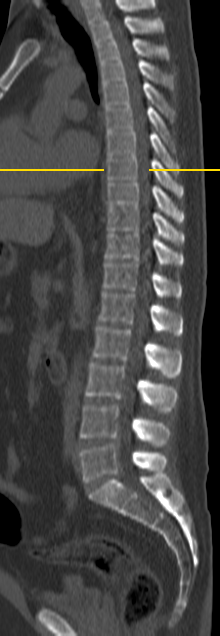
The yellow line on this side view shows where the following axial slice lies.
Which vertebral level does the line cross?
The slice is at T8.
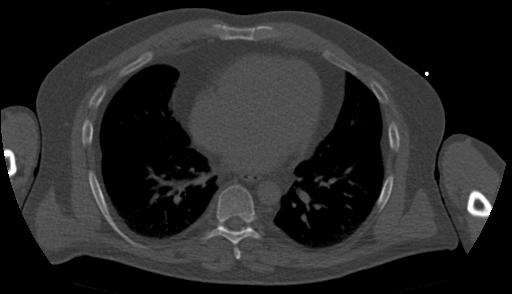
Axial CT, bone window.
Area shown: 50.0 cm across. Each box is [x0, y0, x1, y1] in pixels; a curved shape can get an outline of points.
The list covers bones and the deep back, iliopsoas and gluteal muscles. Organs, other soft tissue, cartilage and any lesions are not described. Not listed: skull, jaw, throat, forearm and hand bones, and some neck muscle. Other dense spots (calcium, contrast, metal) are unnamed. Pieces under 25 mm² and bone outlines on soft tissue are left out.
Part of T7 at [234, 247, 239, 257]. T8 vertebra: [200, 186, 260, 243]. Left 5th rib: [330, 58, 356, 74]. Left 6th rib: [371, 83, 387, 103]. The left 7th rib is at [389, 124, 399, 151]. The left 8th rib is at [377, 176, 391, 212]. Right 5th rib: [120, 53, 151, 75]. Right 6th rib at [89, 87, 105, 106]. The right 7th rib is at [83, 121, 91, 145]. Right 8th rib at outline 91,173 96,178 106,211 114,225 129,240 142,246 132,245 124,239 106,219 92,191 89,180. Sternum: [220, 25, 256, 39]. Left humerus: [467, 190, 491, 219]. The right humerus is at [4, 148, 16, 175]. The left deep back muscles are at [243, 241, 287, 266]. Right deep back muscles at [183, 240, 230, 265].